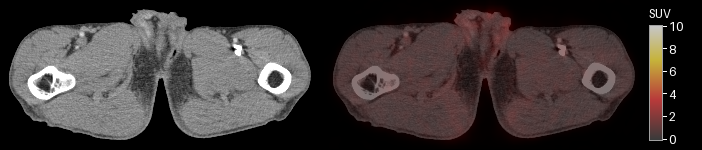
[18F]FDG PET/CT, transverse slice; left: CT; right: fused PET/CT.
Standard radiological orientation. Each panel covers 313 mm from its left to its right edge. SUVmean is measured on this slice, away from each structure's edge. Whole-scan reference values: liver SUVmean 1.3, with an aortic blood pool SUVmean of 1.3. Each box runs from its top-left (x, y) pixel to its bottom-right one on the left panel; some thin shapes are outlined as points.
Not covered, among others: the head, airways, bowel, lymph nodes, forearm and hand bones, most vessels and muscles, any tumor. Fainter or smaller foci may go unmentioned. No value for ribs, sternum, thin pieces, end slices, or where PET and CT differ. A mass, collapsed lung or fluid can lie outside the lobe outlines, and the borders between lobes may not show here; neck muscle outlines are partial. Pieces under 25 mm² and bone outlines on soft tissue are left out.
Level of the upper thighs, below the pelvic bones.
Left gluteus maximus (187, 96) to (275, 126): SUVmean 0.5. Right gluteus maximus, (45, 95) to (121, 129), SUVmean 0.5. The left femur is at (257, 62) to (291, 93), SUVmean 0.4. Right femur (28, 66) to (74, 99): SUVmean 0.5.